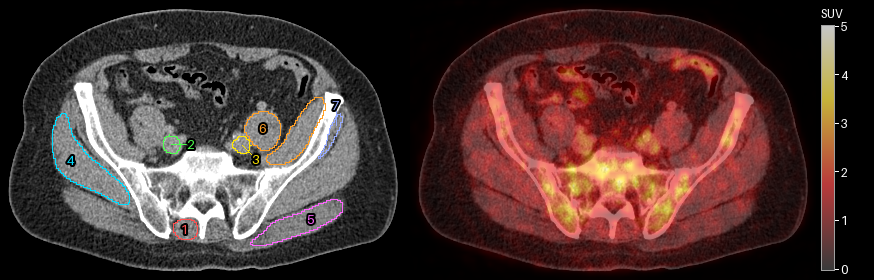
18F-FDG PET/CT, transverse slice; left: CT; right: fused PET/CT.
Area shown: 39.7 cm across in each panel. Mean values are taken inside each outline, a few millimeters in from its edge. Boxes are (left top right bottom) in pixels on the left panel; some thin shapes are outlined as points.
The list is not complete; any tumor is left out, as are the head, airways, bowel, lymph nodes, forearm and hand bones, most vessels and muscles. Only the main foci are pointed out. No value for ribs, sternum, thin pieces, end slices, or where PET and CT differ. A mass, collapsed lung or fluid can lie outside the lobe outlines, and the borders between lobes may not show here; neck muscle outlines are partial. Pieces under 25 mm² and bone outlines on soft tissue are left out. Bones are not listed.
Pelvis.
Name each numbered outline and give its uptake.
1: right paraspinal muscles, mean SUV 1.4
2: right iliac vein, mean SUV 2.2
3: left iliac vein, mean SUV 2.3
4: right gluteus medius, mean SUV 1.2
5: left gluteus maximus, mean SUV 0.9
6: left psoas and iliacus, mean SUV 1.3
7: left gluteus minimus
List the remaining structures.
Left iliac artery: (258 102 265 108)
Right iliac artery: (164 125 174 133)
Left paraspinal muscles: (209 220 229 242); mean SUV 1.3
Right gluteus maximus: (61 188 145 239); mean SUV 0.9
Left gluteus medius: outline 346,120 353,123 357,137 356,162 351,175 317,198 286,212 273,213 272,206 278,197 295,180 327,158; mean SUV 1.1
Right gluteus minimus: outline 72,103 77,105 82,114 86,135 97,156 90,153 76,135 69,113; mean SUV 1.4
Right iliopsoas muscle: (96 97 165 159); mean SUV 1.3